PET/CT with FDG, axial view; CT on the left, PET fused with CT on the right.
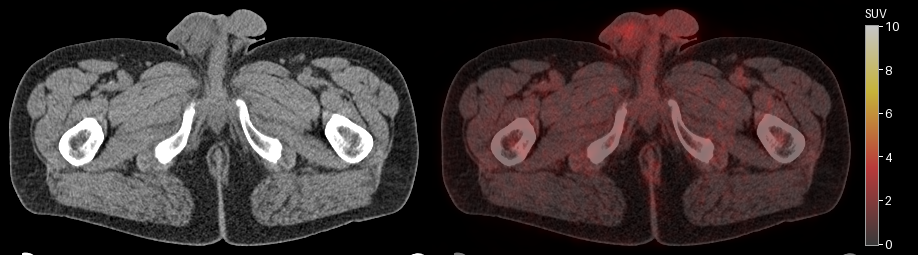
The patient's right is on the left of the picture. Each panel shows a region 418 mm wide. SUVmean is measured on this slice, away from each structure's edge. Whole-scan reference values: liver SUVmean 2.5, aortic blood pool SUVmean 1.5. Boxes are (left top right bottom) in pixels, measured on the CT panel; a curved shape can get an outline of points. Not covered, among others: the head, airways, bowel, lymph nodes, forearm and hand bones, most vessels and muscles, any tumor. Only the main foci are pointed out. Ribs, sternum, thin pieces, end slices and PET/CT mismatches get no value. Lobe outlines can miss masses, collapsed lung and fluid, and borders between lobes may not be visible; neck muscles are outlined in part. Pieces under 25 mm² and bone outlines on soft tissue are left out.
Pelvic level.
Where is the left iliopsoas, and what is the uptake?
At (321 89 343 111); SUVmean 1.3.
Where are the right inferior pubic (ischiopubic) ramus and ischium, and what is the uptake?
Outline 192,103 194,113 185,145 168,162 160,162 155,149 178,133 184,112; SUVmean 1.1.
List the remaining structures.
Right femur: (59 117 103 165); SUVmean 1.2
Left inferior pubic (ischiopubic) ramus and ischium: outline 238,98 245,103 252,126 266,137 279,141 280,156 276,162 269,162 253,150 247,140 241,125; SUVmean 1.1
Left femur: (325 114 372 162); SUVmean 1.0
Right gluteus maximus: (53 174 189 222); SUVmean 0.6
Left gluteus maximus: (255 171 374 222); SUVmean 0.6
Right iliopsoas: (89 98 103 113)